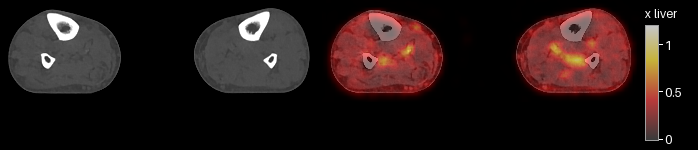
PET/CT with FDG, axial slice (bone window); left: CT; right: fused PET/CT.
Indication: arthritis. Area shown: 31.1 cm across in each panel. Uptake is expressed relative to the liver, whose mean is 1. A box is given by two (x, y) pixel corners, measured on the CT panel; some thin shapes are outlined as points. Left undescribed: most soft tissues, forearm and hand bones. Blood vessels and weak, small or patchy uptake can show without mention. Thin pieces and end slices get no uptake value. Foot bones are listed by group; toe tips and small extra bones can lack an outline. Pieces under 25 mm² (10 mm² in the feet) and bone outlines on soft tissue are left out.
The slice passes through the lower legs.
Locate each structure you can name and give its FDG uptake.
| Structure | Location | Uptake |
|---|---|---|
| left fibula | (264, 52)-(276, 66) | - |
| right fibula | (41, 52)-(55, 68) | - |
| left tibia | (238, 11)-(270, 40) | about 0.1 x liver |
| right tibia | (47, 12)-(78, 40) | about 0.1 x liver |